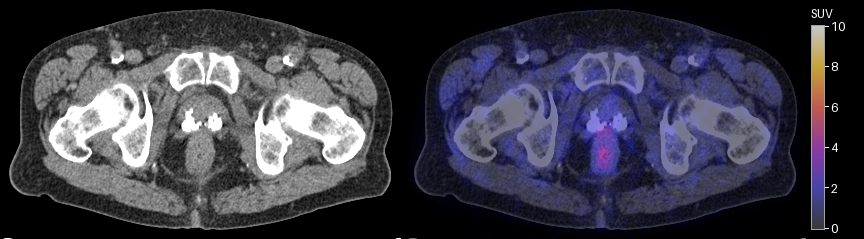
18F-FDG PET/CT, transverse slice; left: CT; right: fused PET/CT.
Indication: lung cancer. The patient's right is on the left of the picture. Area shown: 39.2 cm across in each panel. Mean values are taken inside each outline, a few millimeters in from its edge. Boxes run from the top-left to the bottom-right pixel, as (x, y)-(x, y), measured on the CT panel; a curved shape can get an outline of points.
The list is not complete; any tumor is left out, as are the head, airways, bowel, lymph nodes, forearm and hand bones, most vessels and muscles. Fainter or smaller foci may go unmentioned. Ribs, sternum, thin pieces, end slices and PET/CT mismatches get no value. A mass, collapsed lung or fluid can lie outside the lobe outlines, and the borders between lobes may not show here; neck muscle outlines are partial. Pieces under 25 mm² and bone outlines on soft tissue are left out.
Pelvis.
Structures:
- Left femoral artery: (284, 54)-(297, 66)
- Right femoral artery: (111, 51)-(123, 63)
- Left femoral vein: (265, 56)-(283, 72)
- Right femoral vein: (125, 50)-(141, 63)
- Left gluteus maximus: (216, 167)-(346, 212); SUVmean about 0.5
- Right gluteus maximus: (53, 162)-(180, 213); SUVmean about 0.6
- Left iliopsoas: (293, 71)-(330, 101); SUVmean about 1.0
- Right iliopsoas: (79, 65)-(110, 93); SUVmean about 0.7
- Left ischium: (254, 114)-(290, 175); SUVmean about 1.0
- Left pubic bone: (207, 53)-(238, 93); SUVmean about 1.1
- Right acetabulum and ischium: (113, 91)-(152, 167); SUVmean about 0.7
- Right pubic bone: (167, 53)-(204, 90); SUVmean about 1.2
- Left femur: (273, 93)-(364, 164); SUVmean about 0.5
- Right femur: (49, 82)-(139, 162); SUVmean about 0.5